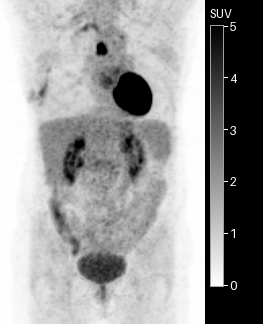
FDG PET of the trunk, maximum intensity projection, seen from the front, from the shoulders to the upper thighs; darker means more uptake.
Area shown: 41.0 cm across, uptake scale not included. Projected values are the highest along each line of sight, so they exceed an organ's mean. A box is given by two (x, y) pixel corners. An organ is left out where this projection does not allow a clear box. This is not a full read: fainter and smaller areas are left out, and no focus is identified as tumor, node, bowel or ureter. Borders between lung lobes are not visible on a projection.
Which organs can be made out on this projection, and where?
Heart, (89, 64)-(153, 119), peak over SUV 5, where the scale ends. The liver is at (38, 111)-(132, 192), projected value about SUV 2.3. The spleen is at (124, 118)-(173, 176), projected value about SUV 2.0. Left kidney, (113, 129)-(149, 188), peak over SUV 5, where the scale ends. Right kidney, (56, 132)-(91, 192), peak over SUV 5, where the scale ends. Urinary bladder (77, 252)-(126, 286): peak SUV 4.5 in this picture.
A focus of increased uptake lies in the chest, near the midline, at (95, 40)-(108, 57); peak over SUV 5, where the scale ends. Focal uptake in the right lung field, in or next to the right upper lobe, at (80, 24)-(88, 31): peak SUV 3.7 in this picture. Focal uptake in the chest, right of the midline, at (89, 22)-(99, 32): peak SUV 3.4 in this picture.